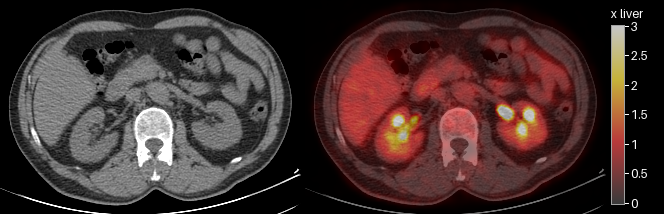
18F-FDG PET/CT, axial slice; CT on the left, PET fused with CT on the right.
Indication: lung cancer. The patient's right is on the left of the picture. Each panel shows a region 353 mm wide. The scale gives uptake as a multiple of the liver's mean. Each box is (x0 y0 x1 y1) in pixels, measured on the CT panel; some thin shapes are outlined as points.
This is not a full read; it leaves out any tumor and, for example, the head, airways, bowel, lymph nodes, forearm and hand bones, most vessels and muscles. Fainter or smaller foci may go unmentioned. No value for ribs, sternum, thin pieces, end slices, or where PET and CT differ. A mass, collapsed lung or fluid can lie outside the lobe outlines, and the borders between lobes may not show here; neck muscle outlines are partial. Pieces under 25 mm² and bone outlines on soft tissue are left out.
Abdominal level.
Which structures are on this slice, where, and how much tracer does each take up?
Anatomy and uptake:
Left kidney: (191 101 241 148); mean uptake 1.5 times the liver's
Right kidney: (70 107 117 161); mean uptake 1.4 times the liver's
Liver: (34 43 94 145); here 1.0 times the whole liver's mean
Pancreas: (117 56 156 84); mean uptake 0.7 times the liver's
Aorta: (146 81 168 102); mean uptake 0.8 times the liver's
Inferior vena cava: (126 88 140 101)
Left deep back muscles: (162 157 219 190); mean uptake 0.3 times the liver's
Right deep back muscles: (92 161 149 193); mean uptake 0.3 times the liver's
Left psoas: (176 122 185 146)
Right psoas: (124 126 133 149)
Vertebrae (parts of two levels): (135 108 172 165) and (158 153 165 160) and (144 155 148 159) and (152 173 158 179); mean uptake 0.8 times the liver's
Right rib: (31 129 39 144)
Left rib: (231 158 240 162)
Increased uptake in or close to the left kidney lies at (192 105 208 119), (212 122 221 136) and (218 108 229 122); highest among them: peak above 3 times the liver's mean, the top of the scale. On PET there is increased uptake at (84 126 103 143), (87 115 99 126) and (106 117 111 123), in or next to the right kidney (highest among them: peak above 3 times the liver's mean, the top of the scale).